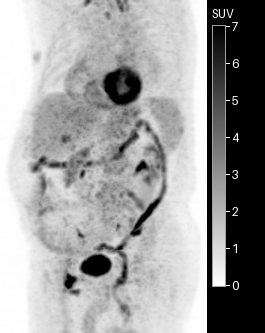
MIP of an FDG PET scan, left anterior oblique view, rotated 45°, from the shoulders to the upper thighs; darker means more uptake.
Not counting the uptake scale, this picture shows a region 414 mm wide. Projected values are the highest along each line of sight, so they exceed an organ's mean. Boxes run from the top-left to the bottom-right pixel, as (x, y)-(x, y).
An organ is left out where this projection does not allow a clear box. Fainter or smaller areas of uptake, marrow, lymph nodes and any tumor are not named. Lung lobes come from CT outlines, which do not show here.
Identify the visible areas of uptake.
Heart (62, 55)-(144, 113): peak above the display maximum of SUV 7. Liver (24, 93)-(110, 168): around SUV 2.7 as projected. The spleen is at (142, 97)-(184, 152), around SUV 2.3 as projected. The left kidney is at (134, 137)-(170, 188), peak above the display maximum of SUV 7. The right kidney is at (59, 140)-(95, 188), SUV up to 6.5 here. Bladder, (78, 251)-(113, 278), peak above the display maximum of SUV 7.
Focal uptake over the right pelvic bone, at (62, 272)-(78, 289): peak above the display maximum of SUV 7. A focus of increased uptake lies over the pancreas, at (143, 122)-(152, 132); SUV up to 6.0 here. A focus of increased uptake lies in the lower neck, right of the midline, at (82, 0)-(92, 6); SUV up to 5.7 here. There is a focus of increased uptake over the right femur (SUV up to 5.6 here), at (68, 289)-(80, 294). A focus of increased uptake lies over the portal or splenic vein, at (134, 119)-(144, 127); SUV up to 5.3 here. Focal uptake in the lower neck or upper chest, near the midline, at (114, 0)-(124, 12): SUV up to 5.2 here.
Further areas of uptake project over the abdomen or pelvis at (129, 184)-(166, 237), (109, 129)-(139, 161), (113, 250)-(129, 288), (152, 134)-(165, 173), (31, 155)-(47, 171) and (47, 161)-(68, 168); brightest of these: peak above the display maximum of SUV 7.